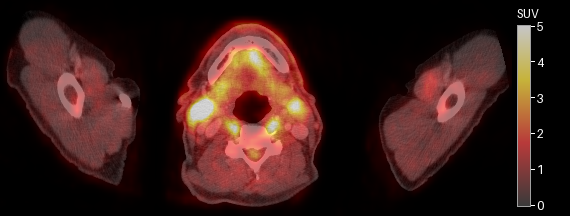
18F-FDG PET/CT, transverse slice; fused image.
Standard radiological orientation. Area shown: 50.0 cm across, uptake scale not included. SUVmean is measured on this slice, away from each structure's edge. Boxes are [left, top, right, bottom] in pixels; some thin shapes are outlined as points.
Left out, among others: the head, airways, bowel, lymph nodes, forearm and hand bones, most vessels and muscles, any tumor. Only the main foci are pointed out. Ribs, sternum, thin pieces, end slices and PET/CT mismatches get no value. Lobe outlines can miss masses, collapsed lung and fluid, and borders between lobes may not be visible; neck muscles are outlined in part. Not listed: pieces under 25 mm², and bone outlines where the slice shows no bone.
Level of the middle cervical spine.
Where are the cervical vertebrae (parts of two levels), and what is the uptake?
Outline 243,125 252,135 261,127 268,135 274,132 268,140 271,144 279,141 282,147 277,154 264,158 257,171 242,157 226,154 229,141 235,145 240,143 and [246, 127, 260, 132]; SUVmean 1.7.
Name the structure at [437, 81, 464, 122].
Left humerus, SUVmean 1.1.
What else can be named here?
Right humerus: [58, 72, 83, 118]; SUVmean 1.1
There is a focus of increased uptake at the level of the middle of the neck, far right of the midline (peak above SUV 5, the top of the scale), at [187, 77, 231, 126]. Focal uptake at the level of the middle of the neck, far left of the midline, at [285, 97, 305, 116]: peak above SUV 5, the top of the scale. A focus of increased uptake lies at the level of the middle of the neck, left of the midline, next to the spine, at [265, 117, 281, 135]; peak above SUV 5, the top of the scale. Focal uptake at the level of the middle of the neck, right of the midline, next to the spine, at [224, 120, 239, 136]: peak above SUV 5, the top of the scale. There is a focus of increased uptake at the level of the middle of the neck, over 4 cm in front of the spine, near the midline (peak above SUV 5, the top of the scale), at [230, 48, 268, 78]. Focal uptake at the level of the middle of the neck, left of the midline, in front of the spine, at [268, 81, 286, 93]: peak SUV 3.3 in this picture. At the edge of a vertebra, degenerative change or muscle can take up FDG; infection, inflammation or a tumor can look the same.